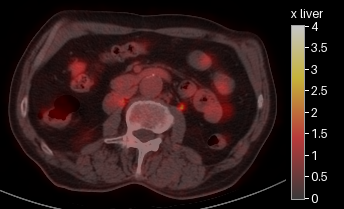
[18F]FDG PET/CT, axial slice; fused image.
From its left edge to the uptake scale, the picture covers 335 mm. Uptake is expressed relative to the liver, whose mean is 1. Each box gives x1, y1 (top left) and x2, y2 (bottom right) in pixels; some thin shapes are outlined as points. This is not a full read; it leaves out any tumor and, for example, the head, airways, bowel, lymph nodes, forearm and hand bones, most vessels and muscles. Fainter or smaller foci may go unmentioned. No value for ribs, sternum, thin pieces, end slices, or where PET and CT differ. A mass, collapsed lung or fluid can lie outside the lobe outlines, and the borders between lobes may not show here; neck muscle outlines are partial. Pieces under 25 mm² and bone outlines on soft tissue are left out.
The slice passes through the abdomen.
On this slice:
- Pancreas: x1=110 y1=75 x2=127 y2=89
- Aorta: x1=140 y1=76 x2=162 y2=96; mean uptake 0.7 times the liver's
- Inferior vena cava: x1=123 y1=88 x2=135 y2=97
- Left deep back muscles: x1=145 y1=152 x2=201 y2=186; mean uptake 0.3 times the liver's
- Right deep back muscles: x1=77 y1=147 x2=135 y2=181; mean uptake 0.3 times the liver's
- Left psoas: x1=171 y1=110 x2=183 y2=142
- Right psoas: x1=104 y1=110 x2=119 y2=134; mean uptake 0.3 times the liver's
- Vertebra: outline 139,101 151,101 165,107 171,116 171,122 165,130 158,133 142,127 131,131 142,143 159,140 156,150 150,149 143,155 137,172 139,150 133,146 123,147 119,143 107,143 105,140 126,134 126,113 132,104; mean uptake 0.6 times the liver's
- Right ribs: x1=22 y1=98 x2=26 y2=114 and x1=42 y1=143 x2=51 y2=154